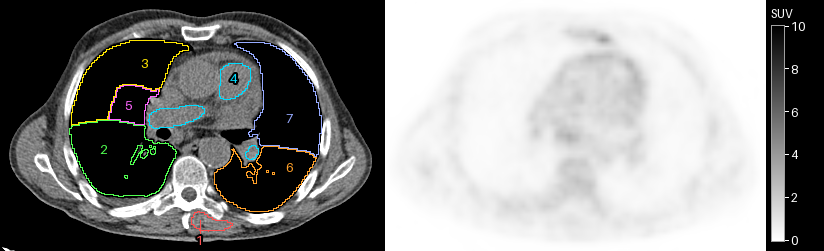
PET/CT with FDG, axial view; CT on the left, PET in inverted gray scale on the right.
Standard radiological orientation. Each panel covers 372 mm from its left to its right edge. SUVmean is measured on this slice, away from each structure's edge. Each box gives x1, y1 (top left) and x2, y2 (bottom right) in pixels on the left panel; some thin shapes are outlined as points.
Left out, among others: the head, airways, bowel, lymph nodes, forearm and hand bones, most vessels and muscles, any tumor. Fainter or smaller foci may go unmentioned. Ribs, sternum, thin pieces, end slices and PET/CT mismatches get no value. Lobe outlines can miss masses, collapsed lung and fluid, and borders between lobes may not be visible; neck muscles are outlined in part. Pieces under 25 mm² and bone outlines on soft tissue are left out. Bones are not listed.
The slice passes through the chest.
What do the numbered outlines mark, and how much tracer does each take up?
1: left deep back muscles, SUVmean about 0.8
2: right lower lobe, SUVmean about 0.3
3: right upper lobe, SUVmean about 0.3
4: pulmonary artery, SUVmean about 1.6
5: right middle lobe
6: left lower lobe, SUVmean about 0.3
7: left upper lobe, SUVmean about 0.3
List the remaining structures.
Aorta: x1=180 y1=62 x2=215 y2=98 and x1=199 y1=137 x2=230 y2=168; SUVmean about 1.4
Right deep back muscles: x1=145 y1=209 x2=181 y2=228; SUVmean about 0.8
Focal uptake in the chest, left of the midline, next to the sternum, at x1=212 y1=35 x2=223 y2=42: peak SUV 3.8 in this picture. Focal uptake in the chest, near the midline, at x1=175 y1=133 x2=189 y2=141: peak SUV 3.1 in this picture.